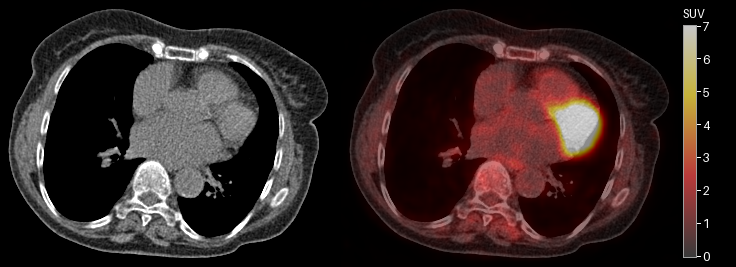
PET/CT with FDG, axial slice; CT on the left, PET fused with CT on the right.
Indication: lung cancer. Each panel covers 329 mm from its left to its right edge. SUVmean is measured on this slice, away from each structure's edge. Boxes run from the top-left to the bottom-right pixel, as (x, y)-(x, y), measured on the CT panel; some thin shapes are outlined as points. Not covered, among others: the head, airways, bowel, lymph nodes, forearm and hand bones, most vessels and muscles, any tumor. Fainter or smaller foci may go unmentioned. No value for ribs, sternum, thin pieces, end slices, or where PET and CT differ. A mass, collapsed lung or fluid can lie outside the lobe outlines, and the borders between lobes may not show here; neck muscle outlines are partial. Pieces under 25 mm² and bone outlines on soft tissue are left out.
Chest.
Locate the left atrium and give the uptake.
At (135, 118)-(219, 162); mean SUV 1.4.
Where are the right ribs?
At (55, 69)-(68, 93) and (41, 112)-(48, 134) and (37, 145)-(43, 168) and (40, 185)-(57, 216) and (89, 215)-(111, 227).
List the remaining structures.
Left ribs: (233, 56)-(260, 76) and (278, 114)-(284, 136) and (274, 151)-(280, 170) and (260, 180)-(271, 199) and (174, 212)-(197, 237) and (226, 217)-(248, 237)
Lower lobe of the left lung: (178, 163)-(265, 236); mean SUV 0.6
Left scapula: (271, 188)-(287, 206)
Right atrium: (132, 68)-(170, 116); mean SUV 1.3
Right ventricle: (188, 69)-(237, 104); mean SUV 1.8
Heart muscle: (208, 98)-(256, 147); above the display maximum of SUV 7
Vertebrae (parts of two levels): (117, 161)-(176, 225) and (141, 214)-(150, 224); mean SUV 1.8
Left paraspinal muscles: (149, 218)-(179, 239); mean SUV 1.6
Right paraspinal muscles: (114, 214)-(140, 233); mean SUV 1.3
Aorta: (175, 169)-(203, 197) and (164, 91)-(196, 117); mean SUV 1.2
Sternum: (162, 46)-(196, 60)
Lower lobe of the right lung: (44, 134)-(142, 221); mean SUV 0.4
Middle lobe of the right lung: (47, 45)-(151, 144); mean SUV 0.4
Upper lobe of the left lung: outline (232, 63) (239, 63) (256, 74) (273, 98) (277, 136) (273, 164) (265, 180) (248, 171) (229, 170) (221, 164) (248, 151) (261, 129) (257, 95); mean SUV 0.7